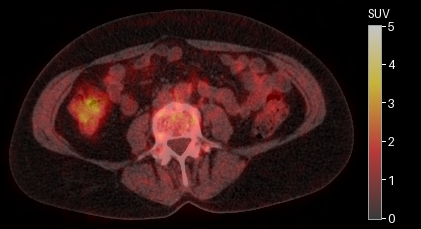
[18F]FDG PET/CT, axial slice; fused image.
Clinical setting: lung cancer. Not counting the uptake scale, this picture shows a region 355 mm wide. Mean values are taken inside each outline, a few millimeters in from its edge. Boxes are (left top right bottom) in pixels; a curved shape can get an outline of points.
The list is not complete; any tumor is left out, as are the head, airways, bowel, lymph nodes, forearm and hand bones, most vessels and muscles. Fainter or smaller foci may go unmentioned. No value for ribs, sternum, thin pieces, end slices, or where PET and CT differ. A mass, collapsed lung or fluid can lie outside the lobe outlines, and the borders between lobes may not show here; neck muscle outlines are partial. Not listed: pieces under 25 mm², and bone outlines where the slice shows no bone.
Abdominal level.
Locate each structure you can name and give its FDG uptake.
Structures:
Aorta: (175 82 191 99); SUVmean about 1.5
Inferior vena cava: (153 91 171 105)
Left deep back muscles: (190 153 241 196); SUVmean about 0.7
Right deep back muscles: (124 163 180 202); SUVmean about 0.7
Left psoas: (202 103 231 139); SUVmean about 0.9
Right psoas: (128 114 149 150); SUVmean about 0.8
Vertebrae (parts of two levels): outline 172,102 186,103 195,108 201,135 218,145 209,150 201,147 184,157 186,184 181,163 171,153 164,153 157,161 152,155 138,159 156,142 153,119 158,111 and (162 154 169 164); SUVmean about 1.8